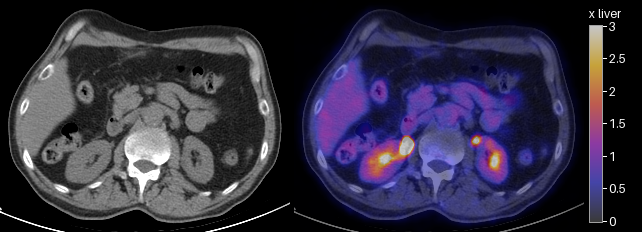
18F-FDG PET/CT, axial view; left: CT; right: fused PET/CT.
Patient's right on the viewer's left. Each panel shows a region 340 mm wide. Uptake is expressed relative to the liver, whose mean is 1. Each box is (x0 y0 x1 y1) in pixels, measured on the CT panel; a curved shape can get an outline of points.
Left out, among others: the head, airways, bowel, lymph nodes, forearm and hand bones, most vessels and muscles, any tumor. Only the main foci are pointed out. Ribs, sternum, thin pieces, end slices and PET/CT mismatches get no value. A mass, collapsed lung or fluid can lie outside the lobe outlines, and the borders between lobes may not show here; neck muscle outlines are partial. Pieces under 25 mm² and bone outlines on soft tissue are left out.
Abdomen.
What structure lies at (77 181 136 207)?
Right deep back muscles, mean uptake 0.3 times the liver's.
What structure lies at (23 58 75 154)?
Liver, here 1.0 times the whole liver's mean.
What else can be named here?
Right ribs: (40 70 50 77) and (21 99 28 113) and (24 150 32 167) and (89 182 100 187) and (55 185 67 192)
Aorta: (143 104 163 125); mean uptake 0.8 times the liver's
Inferior vena cava: (122 114 131 122)
Left deep back muscles: (146 180 203 213); mean uptake 0.3 times the liver's
Vertebra: (125 136 169 198) and (120 173 125 177)
Left ribs: (263 106 268 113) and (261 143 267 158) and (223 183 237 194)
Pancreas: (113 85 140 116); mean uptake 0.8 times the liver's
Right kidney: (66 140 111 183); mean uptake 1.6 times the liver's
Right psoas: (114 145 121 163)
Left psoas: (171 149 177 168)
Stomach: (128 50 147 56)
Left kidney: (182 136 213 183); mean uptake 1.4 times the liver's
On PET there is increased uptake at (178 136 185 144) and (195 152 205 168), in or next to the left kidney (brightest of these: peak above 3 times the liver's mean, the top of the scale). On PET there is increased uptake at (76 136 119 169), in or next to the right kidney (peak above 3 times the liver's mean, the top of the scale).